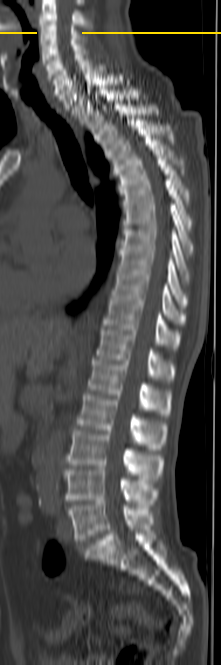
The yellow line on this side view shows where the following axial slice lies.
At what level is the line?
The line runs through the body of C3.
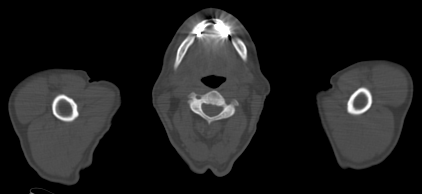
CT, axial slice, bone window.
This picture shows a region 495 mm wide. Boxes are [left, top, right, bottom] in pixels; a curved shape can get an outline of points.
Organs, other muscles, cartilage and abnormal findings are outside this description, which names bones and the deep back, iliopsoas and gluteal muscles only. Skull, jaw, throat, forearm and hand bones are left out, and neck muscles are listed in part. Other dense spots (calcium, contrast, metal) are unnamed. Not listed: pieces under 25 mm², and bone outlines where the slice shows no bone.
On this slice:
- C3: [188, 90, 237, 123]
- Left humerus: [347, 87, 372, 115]
- Right humerus: [52, 94, 78, 122]